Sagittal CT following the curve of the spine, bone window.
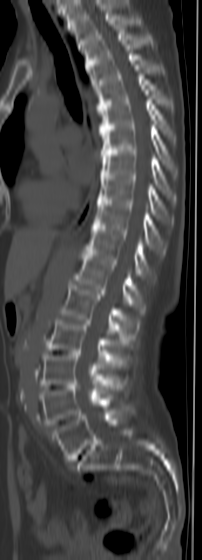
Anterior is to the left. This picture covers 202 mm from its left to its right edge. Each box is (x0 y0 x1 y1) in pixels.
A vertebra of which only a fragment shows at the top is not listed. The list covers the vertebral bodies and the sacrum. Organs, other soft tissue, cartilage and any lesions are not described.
T1 at (65 3 85 21). T2 at (73 20 94 44). The T3 vertebra is at (86 39 106 61). T4: (92 60 119 84). T5: (99 80 126 104). The T6 vertebra is at (106 105 132 124). The T7 vertebra is at (108 129 135 149). The T8 vertebra is at (102 150 135 174). T9 at (103 180 134 204). T10: (99 200 129 229). T11 at (92 230 123 259). T12 at (81 260 112 289). L1: (62 289 98 319). The L2 vertebra is at (47 320 85 354). The L3 vertebra is at (43 355 77 384). The L4 vertebra is at (42 389 78 424). The L5 vertebra is at (56 419 92 459). The sacrum and coccyx are at (78 430 178 549).